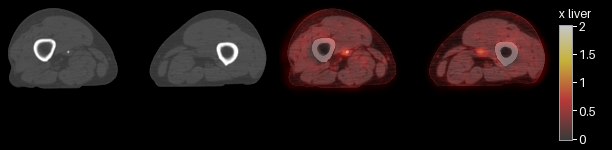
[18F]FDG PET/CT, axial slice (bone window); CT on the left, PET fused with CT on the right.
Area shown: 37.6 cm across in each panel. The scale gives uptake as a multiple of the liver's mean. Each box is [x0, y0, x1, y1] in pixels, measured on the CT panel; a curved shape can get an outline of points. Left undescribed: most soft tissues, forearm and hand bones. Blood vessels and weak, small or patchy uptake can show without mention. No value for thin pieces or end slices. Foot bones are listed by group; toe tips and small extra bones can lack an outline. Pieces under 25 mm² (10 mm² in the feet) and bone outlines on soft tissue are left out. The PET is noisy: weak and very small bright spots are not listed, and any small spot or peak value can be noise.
The slice passes through the thighs.
The left femur is at [216, 41, 238, 65], about 0.1 x liver. The right femur is at [33, 38, 55, 61], about 0.1 x liver.